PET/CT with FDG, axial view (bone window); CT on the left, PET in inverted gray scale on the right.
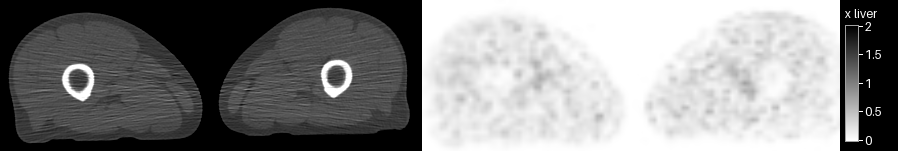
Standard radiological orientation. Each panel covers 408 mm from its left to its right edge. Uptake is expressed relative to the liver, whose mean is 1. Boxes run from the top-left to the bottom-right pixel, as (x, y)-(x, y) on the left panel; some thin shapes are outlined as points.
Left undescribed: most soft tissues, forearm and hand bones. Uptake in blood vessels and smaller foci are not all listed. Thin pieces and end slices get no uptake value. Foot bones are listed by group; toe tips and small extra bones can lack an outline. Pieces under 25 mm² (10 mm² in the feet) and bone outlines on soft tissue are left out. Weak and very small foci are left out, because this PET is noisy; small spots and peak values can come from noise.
Thighs.
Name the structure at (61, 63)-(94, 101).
Right femur, mean uptake 0.1 times the liver's.
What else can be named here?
Left femur: (320, 58)-(352, 98); mean uptake 0.2 times the liver's